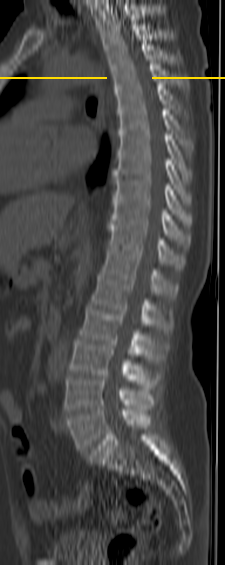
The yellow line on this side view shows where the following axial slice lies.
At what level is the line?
The line runs through the body of T4.
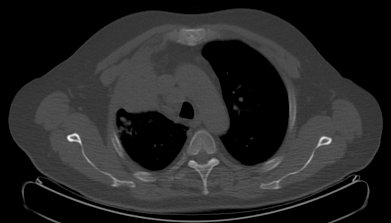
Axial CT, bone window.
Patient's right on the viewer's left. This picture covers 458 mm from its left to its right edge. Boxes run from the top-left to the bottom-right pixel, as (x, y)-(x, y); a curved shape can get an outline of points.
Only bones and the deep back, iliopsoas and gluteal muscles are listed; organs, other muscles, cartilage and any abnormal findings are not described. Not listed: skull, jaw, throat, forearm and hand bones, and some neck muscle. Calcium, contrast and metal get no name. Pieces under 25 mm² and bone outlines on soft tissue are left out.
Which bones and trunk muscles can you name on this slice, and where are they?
On this slice:
- T4 vertebra: (188, 130)-(215, 155) and outline (216, 160) (218, 163) (211, 168) (206, 177) (205, 187) (207, 192) (204, 193) (204, 184) (201, 176) (188, 163) (204, 165)
- Part of T5: (189, 160)-(195, 163)
- Left 3rd rib: (288, 88)-(295, 128)
- Left 4th rib: (262, 157)-(281, 171)
- Right 3rd rib: (112, 133)-(122, 157)
- Right 4th rib: (135, 172)-(154, 180)
- Right 5th rib: (173, 153)-(187, 169)
- Sternum: (178, 28)-(206, 44)
- Left scapula: outline (321, 136) (330, 138) (330, 143) (319, 146) (302, 169) (284, 177) (276, 188) (260, 186) (262, 183) (277, 180) (300, 169) (312, 154)
- Right scapula: outline (73, 133) (79, 135) (85, 155) (98, 169) (117, 179) (131, 180) (134, 186) (127, 183) (113, 185) (107, 174) (98, 171) (85, 158) (81, 146) (77, 142) (67, 139) (67, 136)
- Left deep back muscles: (209, 169)-(233, 190)
- Right deep back muscles: (173, 170)-(200, 191)